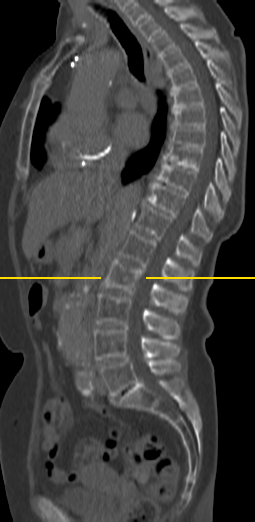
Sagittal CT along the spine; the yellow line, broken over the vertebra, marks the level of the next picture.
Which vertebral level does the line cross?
The line crosses the L2 vertebral body.
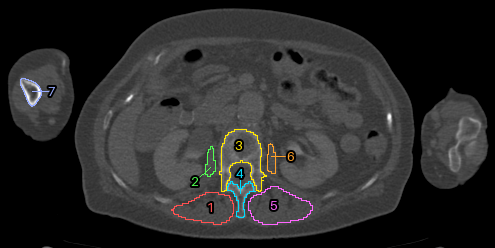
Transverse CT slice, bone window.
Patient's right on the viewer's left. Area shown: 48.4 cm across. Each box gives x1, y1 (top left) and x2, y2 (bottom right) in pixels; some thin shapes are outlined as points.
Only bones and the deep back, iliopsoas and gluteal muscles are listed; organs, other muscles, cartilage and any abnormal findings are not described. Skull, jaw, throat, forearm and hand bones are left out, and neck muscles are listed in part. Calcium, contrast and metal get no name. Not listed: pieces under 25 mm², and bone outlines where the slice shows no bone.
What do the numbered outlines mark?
1: right deep back muscles
2: right psoas
3: L2 vertebra
4: L1 vertebra
5: left deep back muscles
6: left psoas
7: right humerus
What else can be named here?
Left 10th rib: x1=387 y1=114 x2=390 y2=125
Left 11th rib: x1=362 y1=175 x2=377 y2=188
Left 12th rib: x1=324 y1=191 x2=335 y2=197
Right 10th rib: x1=104 y1=111 x2=112 y2=127
Right 11th rib: x1=111 y1=171 x2=126 y2=187
Right 12th rib: x1=154 y1=195 x2=169 y2=202
Left humerus: x1=448 y1=117 x2=480 y2=170